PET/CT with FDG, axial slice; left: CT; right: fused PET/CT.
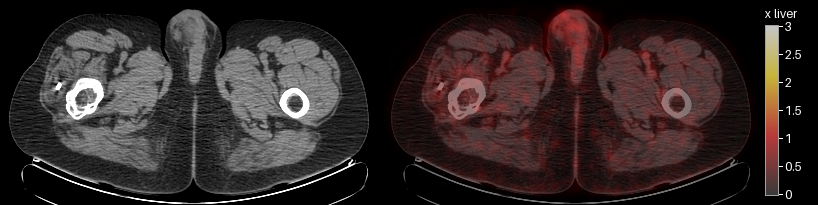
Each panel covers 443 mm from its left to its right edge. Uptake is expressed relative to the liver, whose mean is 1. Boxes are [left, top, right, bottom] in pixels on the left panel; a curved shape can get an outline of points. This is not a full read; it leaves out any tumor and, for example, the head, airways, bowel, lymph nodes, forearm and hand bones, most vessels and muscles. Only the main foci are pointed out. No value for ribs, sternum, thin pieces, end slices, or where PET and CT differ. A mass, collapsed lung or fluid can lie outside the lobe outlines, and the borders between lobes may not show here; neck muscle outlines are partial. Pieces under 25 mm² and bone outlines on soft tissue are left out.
Upper thighs.
[{"structure": "left gluteus maximus", "location": "[233, 130, 314, 168]", "uptake": "mean uptake 0.2 times the liver's"}, {"structure": "right gluteus maximus", "location": "[61, 127, 150, 166]", "uptake": "mean uptake 0.2 times the liver's"}, {"structure": "left femur", "location": "[280, 88, 309, 117]", "uptake": "mean uptake 0.3 times the liver's"}, {"structure": "right femur", "location": "[66, 78, 103, 118]", "uptake": "mean uptake 0.4 times the liver's"}]